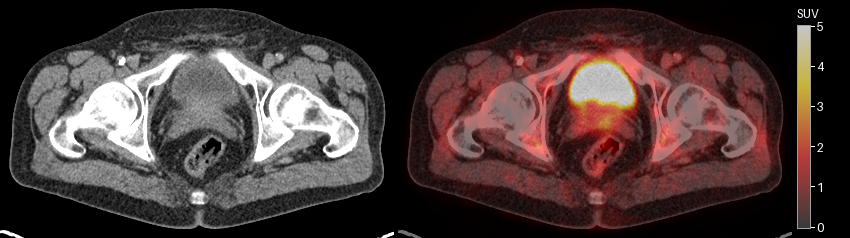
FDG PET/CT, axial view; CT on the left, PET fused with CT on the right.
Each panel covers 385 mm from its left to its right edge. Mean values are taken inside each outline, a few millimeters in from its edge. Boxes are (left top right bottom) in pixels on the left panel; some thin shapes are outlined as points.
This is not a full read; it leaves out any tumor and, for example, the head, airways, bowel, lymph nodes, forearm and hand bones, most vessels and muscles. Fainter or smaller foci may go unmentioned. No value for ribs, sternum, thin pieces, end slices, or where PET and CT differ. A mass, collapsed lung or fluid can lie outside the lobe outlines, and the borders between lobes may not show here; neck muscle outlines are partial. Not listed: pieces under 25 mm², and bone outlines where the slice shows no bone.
Pelvis.
[{"structure": "urinary bladder", "location": "(170 55 239 107)", "uptake": "peak above SUV 5, the top of the scale"}, {"structure": "left femoral artery", "location": "(275 53 283 61)"}, {"structure": "right femoral artery", "location": "(117 56 125 64)"}, {"structure": "left femoral vein", "location": "(263 54 274 67)"}, {"structure": "right femoral vein", "location": "(127 56 139 67)"}, {"structure": "left gluteus maximus", "location": "(221 153 368 204)", "uptake": "SUVmean 0.7"}, {"structure": "right gluteus maximus", "location": "(38 156 176 206)", "uptake": "SUVmean 0.7"}, {"structure": "right gluteus medius", "location": "(37 114 49 133)"}, {"structure": "left iliopsoas", "location": "(281 57 322 93)", "uptake": "SUVmean 0.9"}, {"structure": "right iliopsoas", "location": "(81 57 114 76)", "uptake": "SUVmean 0.7"}, {"structure": "left acetabulum, superior pubic ramus and ischium", "location": "outline 215,50 229,51 241,64 271,80 273,84 263,100 263,112 267,116 271,114 293,133 260,161 254,161 258,144 254,88 241,84 216,59 210,58 209,53", "uptake": "SUVmean 1.3"}, {"structure": "right hip bone around the acetabulum", "location": "outline 177,51 193,56 184,59 165,81 148,93 146,143 153,159 146,161 112,141 109,133 125,125 134,115 135,107 140,106 140,97 133,89 129,90 131,92 127,89 124,80 153,70", "uptake": "SUVmean 1.4"}, {"structure": "coccyx or lowest sacrum", "location": "(192 191 203 203)"}, {"structure": "left femur", "location": "(269 82 358 156)", "uptake": "SUVmean 0.6"}, {"structure": "right femur", "location": "(50 82 137 156)", "uptake": "SUVmean 0.5"}]